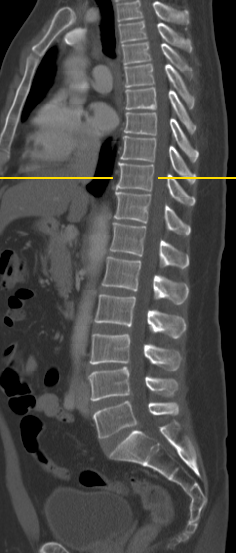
Sagittal CT along the spine; the yellow line, broken over the vertebra, marks the level of the next picture.
The line crosses the T10 vertebral body.
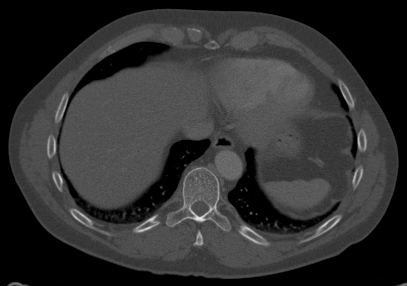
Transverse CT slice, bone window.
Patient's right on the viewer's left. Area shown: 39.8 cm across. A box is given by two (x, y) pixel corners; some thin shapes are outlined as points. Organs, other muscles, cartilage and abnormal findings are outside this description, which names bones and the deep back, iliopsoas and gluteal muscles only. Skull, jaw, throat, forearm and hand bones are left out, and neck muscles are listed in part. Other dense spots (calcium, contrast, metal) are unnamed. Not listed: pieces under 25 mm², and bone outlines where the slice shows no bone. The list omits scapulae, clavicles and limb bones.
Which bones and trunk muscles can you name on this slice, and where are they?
| Structure | Location |
|---|---|
| part of T9 | (195, 232)-(203, 245) |
| T10 | (166, 168)-(231, 230) |
| left rib 6 | (338, 80)-(354, 107) |
| left rib 7 | (358, 129)-(366, 150) |
| left rib 8 | (353, 166)-(362, 188) |
| left rib 9 | (301, 215)-(340, 242) |
| left rib 10 | (237, 223)-(269, 245) |
| right rib 6 | (55, 94)-(68, 122) |
| right rib 7 | (47, 135)-(55, 157) |
| right rib 8 | (53, 171)-(61, 191) |
| right rib 9 | (70, 209)-(109, 234) |
| right rib 10 | (133, 215)-(159, 231) |
| left paraspinal muscles | (204, 226)-(258, 262) |
| right paraspinal muscles | (129, 223)-(194, 253) |